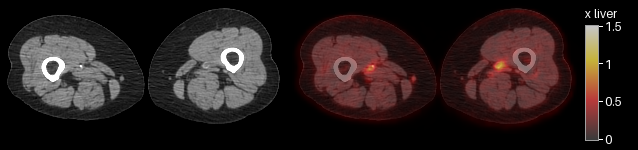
18F-FDG PET/CT, transverse slice; CT on the left, PET fused with CT on the right.
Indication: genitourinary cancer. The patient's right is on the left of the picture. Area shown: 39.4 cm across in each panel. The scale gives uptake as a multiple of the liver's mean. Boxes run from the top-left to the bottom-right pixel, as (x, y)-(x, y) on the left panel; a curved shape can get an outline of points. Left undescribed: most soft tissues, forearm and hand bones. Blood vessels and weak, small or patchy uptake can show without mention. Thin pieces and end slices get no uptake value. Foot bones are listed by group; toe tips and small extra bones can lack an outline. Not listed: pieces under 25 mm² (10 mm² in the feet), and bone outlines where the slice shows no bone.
The slice passes through the thighs.
The left femur is at (220, 47)-(243, 72), about 0.2 x liver. The right femur is at (41, 57)-(64, 81), about 0.2 x liver.